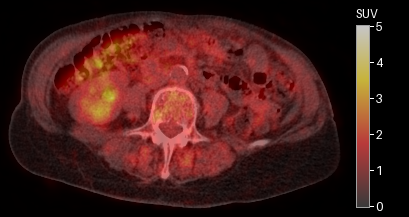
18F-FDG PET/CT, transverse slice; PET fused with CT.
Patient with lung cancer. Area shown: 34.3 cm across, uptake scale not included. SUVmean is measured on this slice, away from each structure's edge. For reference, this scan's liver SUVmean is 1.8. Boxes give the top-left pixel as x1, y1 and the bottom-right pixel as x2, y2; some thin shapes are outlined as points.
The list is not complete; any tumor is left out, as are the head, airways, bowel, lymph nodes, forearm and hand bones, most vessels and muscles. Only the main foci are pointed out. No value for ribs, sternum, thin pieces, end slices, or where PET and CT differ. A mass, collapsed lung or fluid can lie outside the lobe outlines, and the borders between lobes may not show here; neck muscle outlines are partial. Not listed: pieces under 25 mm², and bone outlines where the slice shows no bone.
Lower abdomen, at the iliac crests.
| Structure | Location | Uptake |
|---|---|---|
| right kidney | x1=69 y1=73 x2=123 y2=123 | SUVmean about 2.2, above the liver |
| aorta | x1=169 y1=65 x2=188 y2=83 | SUVmean about 1.4, below the liver |
| inferior vena cava | x1=149 y1=70 x2=168 y2=87 | SUVmean about 1.5, below the liver |
| left deep back muscles | x1=173 y1=144 x2=232 y2=181 | SUVmean about 1.4 |
| right deep back muscles | x1=102 y1=139 x2=160 y2=177 | SUVmean about 1.2 |
| left psoas | x1=204 y1=91 x2=226 y2=124 | SUVmean about 1.3 |
| right psoas | x1=124 y1=84 x2=146 y2=117 | SUVmean about 1.3 |
| left ilium | x1=246 y1=139 x2=269 y2=149 | - |
| vertebra | outline 173,87 192,94 197,107 195,130 208,140 189,140 185,144 178,141 169,158 168,177 164,178 161,177 163,144 153,141 151,135 144,138 140,133 127,135 126,131 142,127 149,120 156,93 | SUVmean about 2.0 |